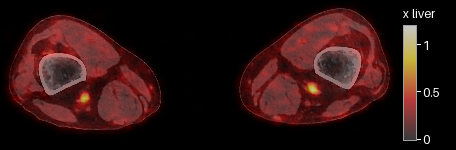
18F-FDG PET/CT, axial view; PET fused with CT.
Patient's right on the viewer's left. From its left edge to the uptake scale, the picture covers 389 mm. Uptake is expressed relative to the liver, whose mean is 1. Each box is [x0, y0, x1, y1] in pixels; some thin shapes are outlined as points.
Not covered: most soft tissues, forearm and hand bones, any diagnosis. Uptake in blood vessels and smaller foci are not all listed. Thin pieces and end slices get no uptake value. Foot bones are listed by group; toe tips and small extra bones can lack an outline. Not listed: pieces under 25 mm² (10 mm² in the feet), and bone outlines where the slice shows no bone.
Thigh level.
Left femur [314, 45, 361, 87]: mean uptake 0.1 times the liver's. Right femur [39, 53, 86, 93]: mean uptake 0.1 times the liver's.